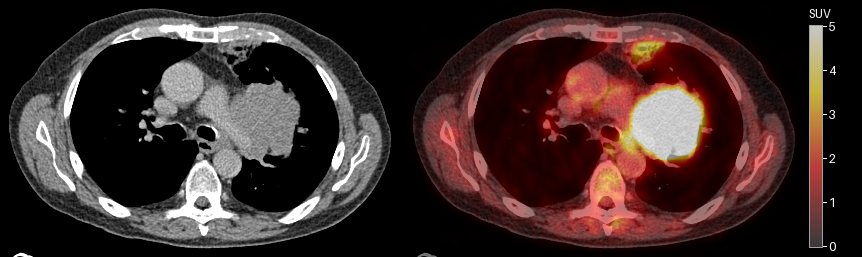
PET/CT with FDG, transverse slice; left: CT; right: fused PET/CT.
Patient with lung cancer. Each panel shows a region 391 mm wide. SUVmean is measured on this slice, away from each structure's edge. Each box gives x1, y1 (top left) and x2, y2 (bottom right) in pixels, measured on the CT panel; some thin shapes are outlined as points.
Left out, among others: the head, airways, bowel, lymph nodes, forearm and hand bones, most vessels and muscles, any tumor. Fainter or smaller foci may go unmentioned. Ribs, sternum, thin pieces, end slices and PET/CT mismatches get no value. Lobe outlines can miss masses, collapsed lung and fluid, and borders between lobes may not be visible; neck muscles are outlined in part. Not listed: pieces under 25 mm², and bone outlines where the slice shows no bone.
Thoracic level.
| Structure | Location | Uptake |
|---|---|---|
| left lower lobe | x1=232 y1=159 x2=320 y2=211 | SUVmean 0.5 |
| right lower lobe | x1=95 y1=141 x2=197 y2=206 | SUVmean 0.5 |
| left upper lobe | x1=233 y1=44 x2=337 y2=178 | SUVmean 0.6 |
| right upper lobe | x1=71 y1=38 x2=200 y2=178 | SUVmean 0.4 |
| aorta | x1=162 y1=62 x2=203 y2=101 and x1=213 y1=148 x2=241 y2=177 | SUVmean 1.8 |
| pulmonary artery | x1=199 y1=85 x2=237 y2=137 | SUVmean 1.6 |
| left deep back muscles | x1=210 y1=221 x2=258 y2=237 | SUVmean 1.4 |
| right deep back muscles | x1=150 y1=218 x2=198 y2=235 | SUVmean 1.4 |
| left scapula | outline 365,136 368,138 365,158 353,168 347,179 338,188 333,189 333,186 347,175 351,159 358,152 | - |
| right scapula | outline 41,122 48,132 56,166 71,181 73,189 55,168 51,150 36,136 | - |
| sternum | x1=186 y1=25 x2=219 y2=41 | - |
| vertebrae (parts of two levels) | x1=165 y1=161 x2=238 y2=221 and x1=199 y1=224 x2=207 y2=234 | SUVmean 2.4 |
| right ribs | x1=111 y1=28 x2=142 y2=43 and x1=64 y1=73 x2=80 y2=117 and x1=70 y1=153 x2=81 y2=178 and x1=101 y1=199 x2=129 y2=217 | - |
| left ribs | x1=267 y1=33 x2=280 y2=41 and x1=318 y1=67 x2=337 y2=100 and x1=332 y1=144 x2=343 y2=169 and outline 315,198 317,201 314,206 297,220 289,223 279,221 297,209 299,205 | - |
An area of increased uptake lies in the chest, left of the midline, next to the left upper lobe and the pulmonary artery, covering x1=214 y1=86 x2=301 y2=160; peak above SUV 5, the top of the scale. There is a focus of increased uptake in the chest, left of the midline, next to the left upper lobe (peak SUV 4.3 in this picture), at x1=230 y1=41 x2=258 y2=59.